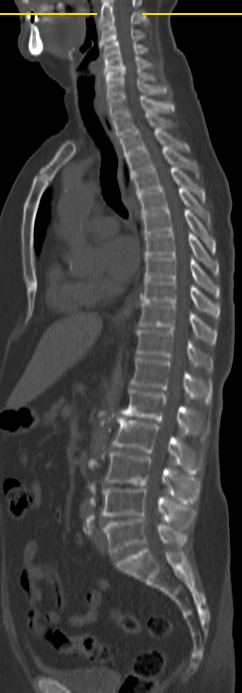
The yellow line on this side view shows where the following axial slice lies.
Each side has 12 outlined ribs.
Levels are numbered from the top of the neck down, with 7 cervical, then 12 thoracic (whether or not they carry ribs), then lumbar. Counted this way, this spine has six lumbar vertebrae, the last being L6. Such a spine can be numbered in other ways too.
The slice is at C2.
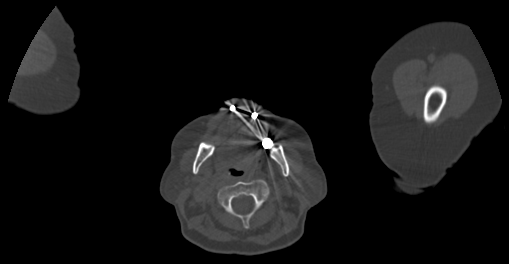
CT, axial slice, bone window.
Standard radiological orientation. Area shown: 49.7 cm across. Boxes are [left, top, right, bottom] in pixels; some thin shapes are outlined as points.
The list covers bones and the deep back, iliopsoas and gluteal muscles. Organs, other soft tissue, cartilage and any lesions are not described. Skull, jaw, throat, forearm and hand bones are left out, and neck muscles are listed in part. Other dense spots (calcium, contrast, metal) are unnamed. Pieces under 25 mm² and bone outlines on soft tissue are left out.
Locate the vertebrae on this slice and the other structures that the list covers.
Labeled structures:
C2: [217, 179, 269, 227]
Left humerus: [423, 84, 446, 124]